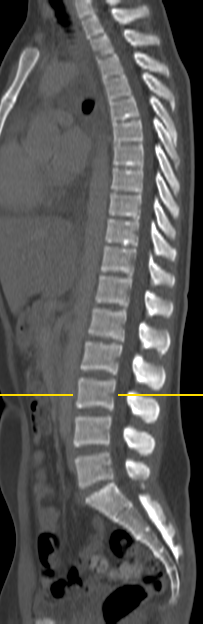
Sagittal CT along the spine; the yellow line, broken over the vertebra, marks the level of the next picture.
The slice is at L3.
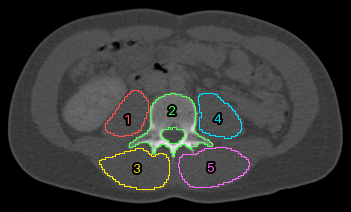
CT, axial slice, bone window.
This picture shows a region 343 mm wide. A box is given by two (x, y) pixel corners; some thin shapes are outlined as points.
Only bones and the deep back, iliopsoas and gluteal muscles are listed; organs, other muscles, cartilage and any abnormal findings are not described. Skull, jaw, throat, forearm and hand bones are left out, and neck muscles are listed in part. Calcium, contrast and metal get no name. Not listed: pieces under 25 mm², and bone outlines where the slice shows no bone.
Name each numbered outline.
1: right psoas muscle
2: L3
3: right paraspinal muscles
4: left psoas muscle
5: left paraspinal muscles